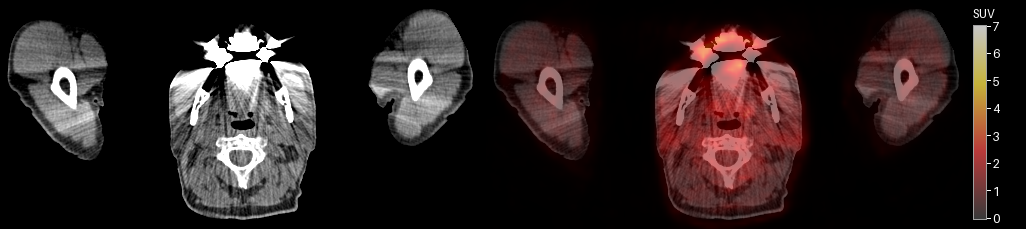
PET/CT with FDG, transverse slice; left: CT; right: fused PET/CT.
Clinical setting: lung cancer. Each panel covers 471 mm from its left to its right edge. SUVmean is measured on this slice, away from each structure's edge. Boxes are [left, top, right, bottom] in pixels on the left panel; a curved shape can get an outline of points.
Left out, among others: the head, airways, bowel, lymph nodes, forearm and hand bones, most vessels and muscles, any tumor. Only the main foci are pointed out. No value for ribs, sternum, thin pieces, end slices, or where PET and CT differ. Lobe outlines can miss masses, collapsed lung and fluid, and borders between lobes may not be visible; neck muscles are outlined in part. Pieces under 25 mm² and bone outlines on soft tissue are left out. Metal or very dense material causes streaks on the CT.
Level of the upper cervical spine.
The left humerus is at [408, 58, 431, 100], SUVmean 1.0. The right humerus is at [51, 66, 76, 109], SUVmean 0.9. Cervical vertebra, [216, 135, 266, 188], SUVmean 1.9.
There is a focus of increased uptake at the level of the upper neck, over 4 cm in front of the spine (peak SUV 3.6 in this picture), at [212, 34, 249, 57]. A focus of increased uptake lies at the level of the upper neck, over 4 cm in front of the spine, near the midline, at [243, 61, 256, 70]; peak SUV 3.6 in this picture.